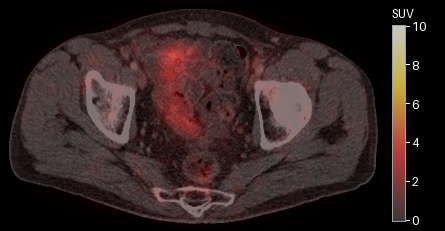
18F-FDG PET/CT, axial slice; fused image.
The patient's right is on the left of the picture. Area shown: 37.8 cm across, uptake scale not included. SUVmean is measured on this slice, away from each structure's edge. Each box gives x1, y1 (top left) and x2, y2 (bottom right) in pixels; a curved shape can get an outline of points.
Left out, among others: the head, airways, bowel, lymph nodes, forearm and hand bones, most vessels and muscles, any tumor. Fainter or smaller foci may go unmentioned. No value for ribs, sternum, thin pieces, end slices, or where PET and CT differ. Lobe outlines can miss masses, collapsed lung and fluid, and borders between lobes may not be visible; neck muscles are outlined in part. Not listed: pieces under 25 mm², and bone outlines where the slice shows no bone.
Pelvic level.
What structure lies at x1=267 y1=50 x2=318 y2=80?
Left iliopsoas, SUVmean 0.5.
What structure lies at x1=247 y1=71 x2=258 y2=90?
Left external iliac or femoral vein.
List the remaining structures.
Right gluteus minimus: outline 65,67 72,70 81,109 98,128 101,137 77,126 62,109 59,81; SUVmean 0.4
Right ilium and acetabulum: x1=85 y1=70 x2=133 y2=143; SUVmean 0.6
Right iliopsoas: x1=79 y1=44 x2=132 y2=84; SUVmean 0.7
Left gluteus minimus: outline 328,79 335,79 338,84 334,117 314,138 291,146 315,118; SUVmean 0.4
Left external iliac or femoral artery: x1=254 y1=62 x2=264 y2=73
Right external iliac or femoral vein: x1=134 y1=70 x2=146 y2=87
Left ilium and acetabulum: x1=254 y1=79 x2=310 y2=149; SUVmean 0.6
Left gluteus maximus: outline 353,150 358,150 357,160 354,169 344,177 296,187 253,206 238,204 238,199 254,182 279,168; SUVmean 0.3
Right external iliac or femoral artery: x1=130 y1=61 x2=137 y2=69
Right gluteus maximus: outline 30,139 110,162 137,179 155,201 150,206 142,206 115,190 47,172 34,161; SUVmean 0.4
Left gluteus medius: outline 347,87 360,91 363,121 360,146 341,154 291,157 293,151 314,145 335,130 341,120 342,93; SUVmean 0.4
Sacrum: x1=153 y1=187 x2=233 y2=217; SUVmean 0.7
Right gluteus medius: x1=24 y1=70 x2=73 y2=146 and x1=97 y1=150 x2=106 y2=155; SUVmean 0.4